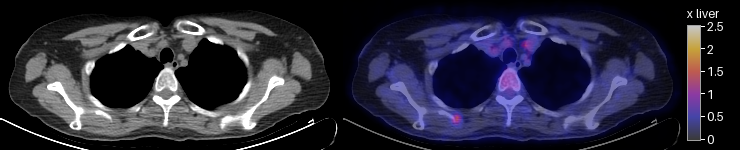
FDG PET/CT, transverse slice; left: CT; right: fused PET/CT.
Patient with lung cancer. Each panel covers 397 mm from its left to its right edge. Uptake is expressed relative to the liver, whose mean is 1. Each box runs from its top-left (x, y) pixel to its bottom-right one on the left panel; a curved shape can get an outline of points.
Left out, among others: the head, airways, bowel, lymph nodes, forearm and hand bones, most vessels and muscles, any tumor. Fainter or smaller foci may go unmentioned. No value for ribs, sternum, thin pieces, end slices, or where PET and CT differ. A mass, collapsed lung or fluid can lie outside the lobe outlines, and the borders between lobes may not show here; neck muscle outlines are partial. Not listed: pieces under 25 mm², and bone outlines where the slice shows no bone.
Chest.
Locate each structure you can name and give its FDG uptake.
| Structure | Location | Uptake |
|---|---|---|
| left upper lobe | (176, 40) to (244, 107) | mean uptake 0.1 times the liver's |
| right upper lobe | (91, 45) to (161, 107) | mean uptake 0.2 times the liver's |
| left deep back muscles | (170, 104) to (192, 122) | mean uptake 0.4 times the liver's |
| right deep back muscles | (140, 104) to (162, 121) | mean uptake 0.3 times the liver's |
| left clavicle | (181, 22) to (204, 34) | - |
| right clavicle | (126, 26) to (149, 40) | - |
| left scapula | outline (274, 75) (281, 77) (283, 82) (274, 86) (255, 109) (251, 118) (253, 126) (245, 127) (240, 119) (223, 123) (222, 119) (226, 115) (237, 115) (256, 104) (264, 95) (269, 79) | - |
| right scapula | outline (55, 81) (62, 84) (75, 104) (88, 110) (97, 108) (106, 115) (82, 113) (79, 118) (80, 127) (71, 127) (74, 119) (72, 109) (58, 91) (48, 88) (48, 85) | - |
| vertebra | (156, 69) to (177, 90) and outline (154, 97) (163, 100) (168, 100) (172, 97) (179, 98) (169, 108) (165, 125) (165, 112) (153, 99) | mean uptake 0.9 times the liver's |
| right ribs | (110, 44) to (123, 53) and (85, 62) to (93, 74) and (90, 97) to (103, 108) and (133, 106) to (140, 110) | - |
| left ribs | (209, 37) to (221, 44) and (238, 49) to (248, 64) and (236, 83) to (249, 101) and (190, 105) to (214, 115) | - |